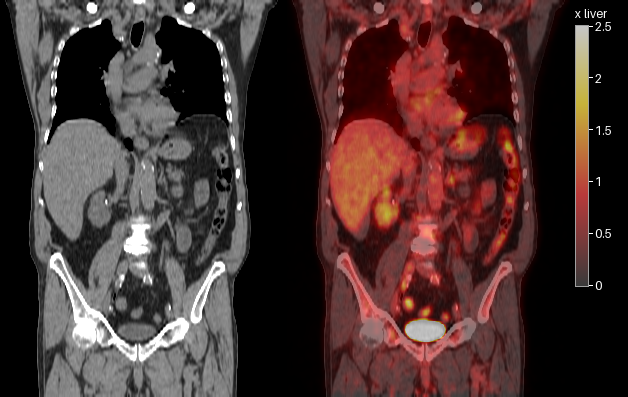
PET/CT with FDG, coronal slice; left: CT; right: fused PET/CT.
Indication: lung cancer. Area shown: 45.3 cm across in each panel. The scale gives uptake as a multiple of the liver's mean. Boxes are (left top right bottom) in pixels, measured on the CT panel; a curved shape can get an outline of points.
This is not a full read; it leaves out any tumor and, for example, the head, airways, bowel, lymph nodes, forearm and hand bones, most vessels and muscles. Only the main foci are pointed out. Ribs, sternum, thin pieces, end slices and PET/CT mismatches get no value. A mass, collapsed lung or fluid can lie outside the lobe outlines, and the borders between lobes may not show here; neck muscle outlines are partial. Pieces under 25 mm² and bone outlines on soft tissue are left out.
The plane lies in the middle of the trunk.
The left adrenal gland is at (159 169 166 190). Urinary bladder (119 325 154 340): peak above 2.5 times the liver's mean, the top of the scale. Right kidney (88 191 110 227): mean uptake 1.5 times the liver's. Liver, (43 119 119 240), mean uptake on this slice 1.1 times the whole liver's mean. Left lower lobe: (217 113 226 121) and (180 116 184 118). Right lower lobe: (84 113 114 133) and (49 116 64 137) and (125 138 132 149). Right middle lobe, (56 91 108 118), mean uptake 0.4 times the liver's. Left upper lobe (156 19 225 115): mean uptake 0.3 times the liver's. The right upper lobe is at (56 22 119 99), mean uptake 0.3 times the liver's. The pancreas is at (169 169 182 180). Stomach, (157 138 191 158), mean uptake 0.8 times the liver's. Myocardium at (151 100 176 133). The left atrium is at (128 100 157 124), mean uptake 0.8 times the liver's. Right atrium, (114 106 134 127), mean uptake 0.7 times the liver's. Left ventricle at (152 106 167 124). Aorta, (139 159 155 208) and (133 44 159 62), mean uptake 0.8 times the liver's. Left iliac artery: (143 272 151 283) and (165 303 170 308). Right iliac artery: (115 275 123 287) and (109 303 112 312). The left iliac vein is at (131 266 147 277). The left external iliac or femoral vein is at (165 309 172 318). The right common iliac vein is at (117 259 127 274). The right iliac vein is at (103 294 109 315). Inferior vena cava: (115 150 128 193) and (120 125 135 137). Portal and splenic vein: (166 166 171 171). The pulmonary artery is at (124 69 155 90), mean uptake 0.8 times the liver's. Left gluteus medius (213 281 228 324): mean uptake 0.2 times the liver's. The right gluteus medius is at (43 275 58 333), mean uptake 0.3 times the liver's. The left gluteus minimus is at (205 284 218 327), mean uptake 0.2 times the liver's. Right gluteus minimus, (59 278 69 324), mean uptake 0.3 times the liver's. Left iliopsoas (165 263 209 318) and (191 338 205 362): mean uptake 0.3 times the liver's. The right iliopsoas is at outline 114,225 121,225 122,228 119,252 110,283 103,294 100,308 98,312 95,312 95,309 90,308 87,300 84,299 76,287 67,269 69,266 72,274 87,288 93,263 104,244 109,240 and (68 350 83 368), mean uptake 0.4 times the liver's. Left hip bone, outline 177,319 184,319 187,322 183,337 180,340 175,340 174,343 169,343 168,346 157,346 143,359 143,362 140,362 139,347 145,347 146,344 158,337 158,334 161,333 166,325 171,325, mean uptake 0.5 times the liver's. Left ilium outline 215,263 223,263 223,271 213,277 209,284 209,290 201,309 201,318 199,321 191,321 191,313 196,297 204,287 205,281: mean uptake 0.7 times the liver's. Right ilium, acetabulum and superior pubic ramus outline 54,253 60,253 69,277 88,308 94,309 95,313 100,313 120,341 124,341 128,347 135,347 136,355 133,362 133,359 125,355 114,343 105,343 102,346 88,327 84,327 83,324 77,324 65,281 54,268 51,268 51,256: mean uptake 0.7 times the liver's. Left clavicle at (185 3 193 12). Right clavicle at (87 3 96 12). Right femur, (73 325 95 346), mean uptake 0.2 times the liver's. Vertebrae (parts of three levels) at (134 0 140 2) and (127 225 147 243) and (125 247 149 252). Right ribs: (89 19 99 27) and (70 28 77 33) and (59 41 64 49) and (54 56 58 65) and (51 72 55 80) and (51 88 55 96) and (51 106 55 118) and (45 131 48 143) and (39 163 42 171) and (39 200 42 205). The left ribs are at (178 19 190 27) and (203 31 209 37) and (216 44 222 52) and (221 59 226 68) and (223 75 227 83) and (225 94 230 102) and (227 109 231 121) and (231 138 234 149) and (236 169 239 177).